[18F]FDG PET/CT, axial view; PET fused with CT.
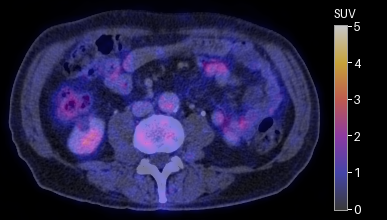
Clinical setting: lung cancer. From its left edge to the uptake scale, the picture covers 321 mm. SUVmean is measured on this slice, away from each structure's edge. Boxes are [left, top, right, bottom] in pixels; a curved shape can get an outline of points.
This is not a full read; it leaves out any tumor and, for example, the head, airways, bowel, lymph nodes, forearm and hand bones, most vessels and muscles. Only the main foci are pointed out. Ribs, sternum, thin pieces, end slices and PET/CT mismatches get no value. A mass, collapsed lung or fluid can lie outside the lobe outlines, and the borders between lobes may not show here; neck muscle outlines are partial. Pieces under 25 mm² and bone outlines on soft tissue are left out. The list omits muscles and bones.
Abdominal level.
Outlined structures:
Left kidney: [225, 132, 234, 143]
Right kidney: [68, 117, 104, 153]; SUVmean about 1.6
Aorta: [159, 92, 179, 111]; SUVmean about 1.4
Inferior vena cava: [132, 101, 151, 116]; SUVmean about 1.1